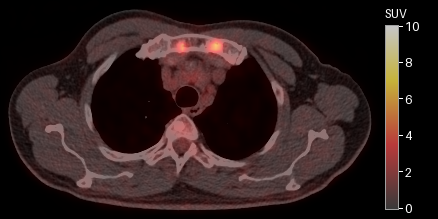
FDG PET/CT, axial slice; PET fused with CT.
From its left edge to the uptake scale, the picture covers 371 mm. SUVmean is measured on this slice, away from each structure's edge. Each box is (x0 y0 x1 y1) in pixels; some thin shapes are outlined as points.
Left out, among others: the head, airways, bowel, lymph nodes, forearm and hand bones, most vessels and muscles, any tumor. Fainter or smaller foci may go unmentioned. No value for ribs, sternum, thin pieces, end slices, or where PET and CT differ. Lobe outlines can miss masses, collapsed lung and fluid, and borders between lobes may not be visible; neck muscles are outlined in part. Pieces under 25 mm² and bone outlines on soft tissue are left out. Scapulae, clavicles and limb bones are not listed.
Thoracic level.
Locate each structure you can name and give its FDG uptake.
[{"structure": "left upper lobe", "location": "(195 60 275 158)", "uptake": "SUVmean 0.4"}, {"structure": "right upper lobe", "location": "(92 52 180 151)", "uptake": "SUVmean 0.4"}, {"structure": "left deep back muscles", "location": "(184 160 212 181)", "uptake": "SUVmean 0.7"}, {"structure": "right deep back muscles", "location": "(146 159 174 182)", "uptake": "SUVmean 0.7"}, {"structure": "sternum", "location": "(169 33 221 53)"}, {"structure": "vertebrae (parts of two levels)", "location": "(167 114 196 139) and (147 140 175 164) and (185 144 212 167) and (173 156 187 172)", "uptake": "SUVmean 2.0"}, {"structure": "right ribs", "location": "(136 39 159 59) and (92 57 114 84) and (86 105 92 130) and outline 164,136 164,144 146,159 115,161 107,158 99,148 135,154 154,146"}, {"structure": "left ribs", "location": "(230 42 246 64) and (271 81 282 104) and (259 131 277 153) and (199 144 243 165)"}]
Focal uptake at the edge of the sternum, at (211 42 222 51): peak SUV 5.8 in this picture.